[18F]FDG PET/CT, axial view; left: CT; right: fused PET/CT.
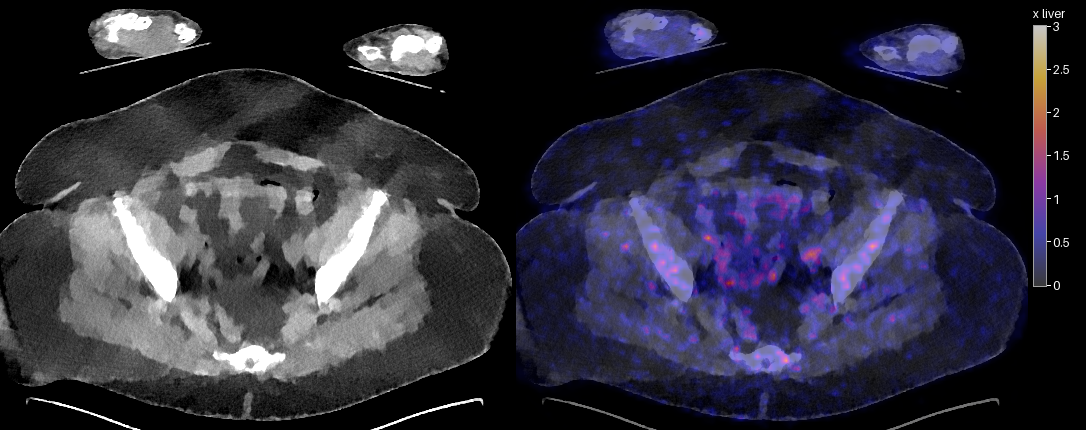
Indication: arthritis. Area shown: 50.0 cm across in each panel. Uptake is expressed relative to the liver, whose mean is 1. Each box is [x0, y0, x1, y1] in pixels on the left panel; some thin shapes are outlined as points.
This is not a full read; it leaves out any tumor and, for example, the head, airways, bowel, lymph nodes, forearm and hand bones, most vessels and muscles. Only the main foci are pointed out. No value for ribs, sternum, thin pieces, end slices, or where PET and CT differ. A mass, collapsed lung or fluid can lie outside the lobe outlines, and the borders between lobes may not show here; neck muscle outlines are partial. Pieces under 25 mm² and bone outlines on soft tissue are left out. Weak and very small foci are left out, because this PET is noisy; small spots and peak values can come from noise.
Pelvic level.
| Structure | Location | Uptake |
|---|---|---|
| left external iliac artery | [292, 234, 302, 240] | - |
| right external iliac artery | [183, 228, 193, 236] | - |
| left external iliac vein | [284, 241, 303, 262] | mean uptake 1.3 times the liver's |
| right external iliac vein | [186, 235, 199, 254] | - |
| left gluteus maximus | [289, 278, 425, 373] | mean uptake 0.3 times the liver's |
| right gluteus maximus | outline 77,275 100,297 127,311 165,321 190,334 210,355 213,370 192,373 150,354 72,327 63,316 61,300 | mean uptake 0.3 times the liver's |
| left gluteus medius | [349, 214, 416, 302] | mean uptake 0.3 times the liver's |
| right gluteus medius | [72, 218, 125, 296] | mean uptake 0.3 times the liver's |
| left gluteus minimus | [357, 206, 394, 268] | mean uptake 0.3 times the liver's |
| right gluteus minimus | outline 104,212 111,212 116,217 126,247 142,272 143,282 131,279 118,265 103,225 | mean uptake 0.3 times the liver's |
| left iliopsoas | [303, 192, 368, 262] | mean uptake 0.3 times the liver's |
| right iliopsoas | [129, 204, 188, 262] | mean uptake 0.3 times the liver's |
| left ilium | outline 376,191 383,191 386,201 375,214 363,253 344,274 337,290 326,301 319,302 315,290 316,274 355,236 | mean uptake 0.7 times the liver's |
| right ilium | outline 116,197 120,197 123,209 146,246 174,271 175,290 171,301 166,301 156,292 136,262 113,204 | mean uptake 0.6 times the liver's |
| sacrum | [213, 346, 284, 371] | mean uptake 0.6 times the liver's |